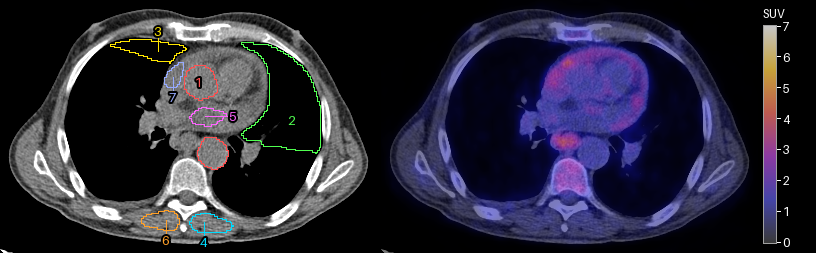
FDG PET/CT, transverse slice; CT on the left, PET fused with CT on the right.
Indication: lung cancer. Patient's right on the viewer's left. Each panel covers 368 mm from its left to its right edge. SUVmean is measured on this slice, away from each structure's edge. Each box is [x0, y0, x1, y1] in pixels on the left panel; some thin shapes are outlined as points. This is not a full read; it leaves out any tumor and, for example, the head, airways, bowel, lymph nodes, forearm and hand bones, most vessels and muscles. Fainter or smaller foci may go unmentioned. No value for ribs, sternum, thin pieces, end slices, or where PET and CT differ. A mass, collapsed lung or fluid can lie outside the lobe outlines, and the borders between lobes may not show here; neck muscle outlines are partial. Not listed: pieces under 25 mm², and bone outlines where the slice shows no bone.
The slice passes through the chest.
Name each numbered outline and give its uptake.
1: aorta, SUVmean 1.4
2: left upper lobe, SUVmean 0.4
3: right upper lobe
4: left deep back muscles, SUVmean 0.8
5: left atrium
6: right deep back muscles, SUVmean 0.8
7: right atrium
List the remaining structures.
Left lower lobe: [214, 147, 316, 215]; SUVmean 0.4
Right lower lobe: [66, 113, 176, 199]; SUVmean 0.3
Right middle lobe: [67, 45, 168, 121]; SUVmean 0.3
Junction of the right ventricular outflow tract and the main pulmonary artery: [220, 59, 251, 93]; SUVmean 1.3
Pulmonary artery: [246, 145, 259, 160]
Left scapula: outline 346,161 352,162 348,171 323,189 318,190 318,187 330,174; SUVmean 0.7
Right scapula: outline 37,152 43,156 56,181 72,195 62,190 48,175 40,173 35,168 34,158
Sternum: [177, 24, 213, 40]
Vertebrae (parts of two levels): [169, 157, 208, 195] and [167, 201, 205, 218] and [181, 224, 185, 230]; SUVmean 2.3
Right ribs: [67, 45, 100, 90] and [58, 131, 68, 161] and [70, 173, 83, 197] and [157, 189, 167, 203] and [94, 207, 120, 218]
Left ribs: [268, 39, 302, 63] and [321, 101, 330, 140] and [306, 157, 320, 189] and [207, 191, 230, 214] and [266, 204, 296, 226]
Focal uptake in the chest, near the midline, at [173, 135, 196, 148]: peak SUV 3.8 in this picture.